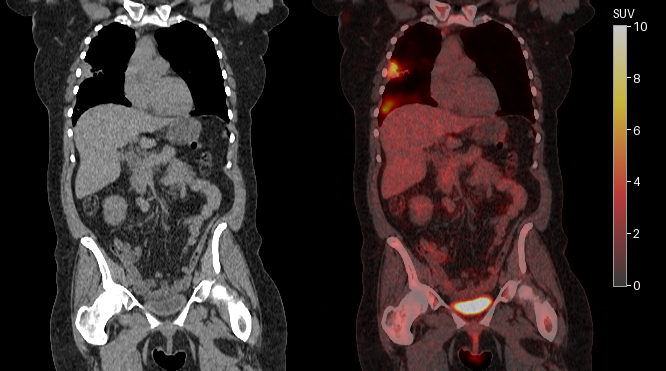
18F-FDG PET/CT, coronal slice; CT on the left, PET fused with CT on the right.
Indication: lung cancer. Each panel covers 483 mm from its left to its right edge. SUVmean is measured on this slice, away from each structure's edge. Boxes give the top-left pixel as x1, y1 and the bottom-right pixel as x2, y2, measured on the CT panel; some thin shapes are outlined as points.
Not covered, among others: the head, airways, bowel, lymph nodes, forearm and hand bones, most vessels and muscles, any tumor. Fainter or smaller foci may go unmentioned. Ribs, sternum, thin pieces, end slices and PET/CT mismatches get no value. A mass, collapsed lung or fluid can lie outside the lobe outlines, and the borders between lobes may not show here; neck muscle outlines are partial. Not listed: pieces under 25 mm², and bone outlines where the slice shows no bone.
The plane lies in the middle of the trunk.
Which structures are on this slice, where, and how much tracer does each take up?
Bladder x1=144 y1=292 x2=185 y2=314: peak above the display maximum of SUV 10. Gallbladder: x1=119 y1=152 x2=122 y2=156. The right kidney is at x1=103 y1=195 x2=127 y2=224, mean SUV 1.9. The liver is at x1=74 y1=105 x2=174 y2=198 and x1=140 y1=137 x2=155 y2=147, mean SUV 2.1. Lower lobe of the left lung x1=193 y1=96 x2=227 y2=121: mean SUV 0.3. The lower lobe of the right lung is at x1=76 y1=82 x2=113 y2=96. Middle lobe of the right lung x1=84 y1=56 x2=126 y2=91: mean SUV 0.6. Upper lobe of the left lung, x1=156 y1=22 x2=225 y2=106, mean SUV 0.3. Upper lobe of the right lung x1=85 y1=22 x2=133 y2=61: mean SUV 0.5. The pancreas is at outline 166,144 174,148 174,155 164,164 160,162 152,167 144,192 139,192 130,181 134,167 142,157 149,154 159,154, mean SUV 2.1. The stomach with its contents is at x1=166 y1=116 x2=200 y2=143, mean SUV 1.1. Heart muscle outline 160,77 178,77 186,82 192,94 192,110 179,115 167,115 154,110 151,90 156,94 160,106 165,111 185,111 190,104 189,96 181,83 178,81 166,81 164,83 160,80: mean SUV 1.0. The right atrium is at x1=123 y1=66 x2=147 y2=108, mean SUV 1.3. Left ventricle, x1=151 y1=79 x2=189 y2=111, mean SUV 1.3. The right ventricle is at x1=146 y1=90 x2=152 y2=108. Aorta x1=131 y1=37 x2=156 y2=83: mean SUV 1.3. The left iliac or femoral artery is at x1=194 y1=270 x2=198 y2=274. The left external iliac or femoral vein is at x1=193 y1=275 x2=198 y2=284. The right external iliac or femoral vein is at x1=127 y1=277 x2=132 y2=284. Pulmonary artery x1=153 y1=56 x2=168 y2=72: mean SUV 1.3. Left gluteus medius x1=226 y1=236 x2=247 y2=282: mean SUV 0.8. The right gluteus medius is at x1=73 y1=257 x2=89 y2=306, mean SUV 0.9. The left gluteus minimus is at outline 221,238 227,244 226,267 235,277 237,284 234,284 226,273 219,259 218,242, mean SUV 0.8. The right gluteus minimus is at outline 86,249 91,251 96,260 98,278 93,291 83,303 90,288 92,276, mean SUV 0.9. Left iliopsoas muscle, x1=200 y1=236 x2=212 y2=278, mean SUV 1.0. The right iliopsoas muscle is at x1=102 y1=253 x2=125 y2=286, mean SUV 1.1. The left pelvic bone is at outline 204,279 209,281 209,291 206,297 202,301 191,301 182,325 177,325 174,320 191,299 193,290, mean SUV 1.8. Left iliac bone x1=212 y1=223 x2=225 y2=273: mean SUV 1.9. The right iliac bone and acetabulum are at outline 84,236 89,236 96,245 107,266 110,280 116,285 124,287 141,306 135,304 130,308 126,308 116,295 103,288 102,274 97,259 93,251 81,243 81,238, mean SUV 2.1. Right pubis: x1=145 y1=313 x2=159 y2=327. Left clavicle x1=156 y1=6 x2=169 y2=20: mean SUV 1.6. Right clavicle, x1=124 y1=0 x2=143 y2=21, mean SUV 1.8. Left femur, x1=212 y1=285 x2=250 y2=340, mean SUV 1.7. The right femur is at x1=75 y1=292 x2=121 y2=344, mean SUV 1.7. Sternum: x1=141 y1=15 x2=164 y2=25. Right ribs at x1=114 y1=15 x2=127 y2=23 and x1=95 y1=26 x2=101 y2=31 and x1=84 y1=37 x2=90 y2=44 and x1=81 y1=52 x2=84 y2=57 and x1=76 y1=69 x2=80 y2=76 and x1=74 y1=86 x2=77 y2=93 and x1=68 y1=109 x2=71 y2=115 and x1=67 y1=129 x2=71 y2=136 and x1=70 y1=154 x2=74 y2=160. Left ribs at x1=170 y1=17 x2=184 y2=21 and x1=198 y1=24 x2=206 y2=29 and x1=212 y1=37 x2=217 y2=44 and x1=217 y1=51 x2=221 y2=57 and x1=222 y1=71 x2=225 y2=78 and x1=226 y1=88 x2=229 y2=95 and x1=228 y1=111 x2=231 y2=117 and x1=230 y1=133 x2=233 y2=141 and x1=227 y1=161 x2=230 y2=166.
There is a focus of increased uptake in the chest, right of the midline, next to the middle lobe of the right lung and a right rib (SUV up to 6.8 here), at x1=80 y1=58 x2=97 y2=78. There is a focus of increased uptake in the right lung field, in or next to the lower lobe of the right lung (SUV up to 6.6 here), at x1=75 y1=97 x2=91 y2=113.